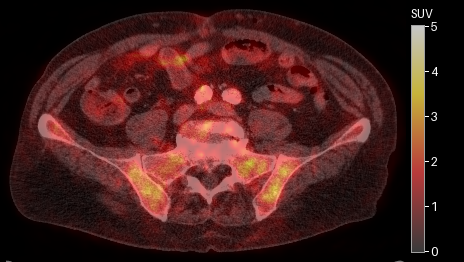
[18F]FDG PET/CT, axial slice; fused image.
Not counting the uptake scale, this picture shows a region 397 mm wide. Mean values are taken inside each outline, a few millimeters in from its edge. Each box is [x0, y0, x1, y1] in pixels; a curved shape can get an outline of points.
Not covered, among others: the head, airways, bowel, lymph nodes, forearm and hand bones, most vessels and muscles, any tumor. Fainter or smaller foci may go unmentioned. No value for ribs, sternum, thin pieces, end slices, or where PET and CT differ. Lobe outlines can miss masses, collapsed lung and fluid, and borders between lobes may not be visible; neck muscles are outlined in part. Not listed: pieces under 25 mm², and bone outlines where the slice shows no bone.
Pelvis.
| Structure | Location | Uptake |
|---|---|---|
| left common iliac artery | [222, 89, 241, 103] | - |
| right common iliac artery | [194, 86, 210, 102] | - |
| left iliac vein | [208, 101, 237, 117] | mean SUV 1.3 |
| right common iliac vein | [173, 104, 193, 125] | mean SUV 1.3 |
| left paraspinal muscles | [216, 193, 250, 225] | mean SUV 0.7 |
| right paraspinal muscles | [171, 195, 203, 223] | mean SUV 0.8 |
| right gluteus maximus | [94, 194, 133, 216] | - |
| left gluteus medius | outline 353,141 358,144 358,153 349,165 335,176 311,186 301,196 285,199 285,189 302,169 | mean SUV 0.6 |
| right gluteus medius | outline 48,141 64,144 120,174 132,187 133,196 114,193 101,183 68,168 48,149 | mean SUV 0.7 |
| left psoas muscle | [248, 110, 287, 145] | mean SUV 0.8 |
| left iliacus muscle | [281, 144, 317, 154] | - |
| right iliopsoas muscle | outline 150,110 157,110 166,117 163,133 155,142 141,146 135,153 113,156 97,151 79,139 99,147 133,146 136,143 128,136 128,120 | mean SUV 0.8 |
| left iliac bone | outline 361,118 369,121 366,139 344,143 299,166 284,183 275,210 263,219 256,219 253,198 270,177 279,155 307,157 317,154 | mean SUV 2.1 |
| right iliac bone | outline 44,114 49,114 74,140 97,154 110,158 138,155 141,168 169,198 166,220 145,210 134,187 120,169 63,140 42,136 37,126 | mean SUV 2.2 |
| sacrum | [142, 137, 275, 203] | mean SUV 1.9 |
| vertebra | [201, 121, 243, 137] | - |